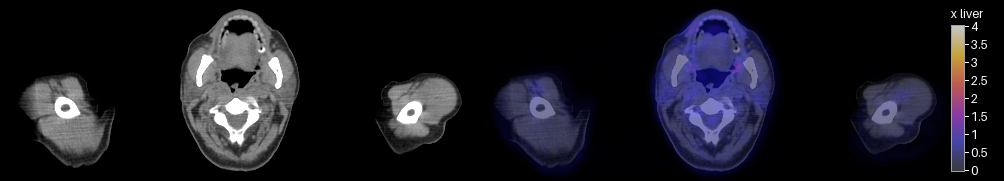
18F-FDG PET/CT, transverse slice; left: CT; right: fused PET/CT.
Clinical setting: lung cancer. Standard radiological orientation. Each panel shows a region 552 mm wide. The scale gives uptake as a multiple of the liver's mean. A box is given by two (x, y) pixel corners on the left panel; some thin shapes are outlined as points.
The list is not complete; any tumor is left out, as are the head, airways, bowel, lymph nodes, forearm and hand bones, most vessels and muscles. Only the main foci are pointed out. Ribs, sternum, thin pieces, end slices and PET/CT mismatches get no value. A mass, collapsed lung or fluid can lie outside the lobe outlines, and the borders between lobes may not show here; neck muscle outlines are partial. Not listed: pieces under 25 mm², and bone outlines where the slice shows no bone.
Level of the upper cervical spine.
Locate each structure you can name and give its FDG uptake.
| Structure | Location | Uptake |
|---|---|---|
| left humerus | (398, 101)-(421, 123) | about 0.3 x liver |
| right humerus | (55, 97)-(78, 117) | about 0.3 x liver |
| cervical vertebrae (parts of two levels) | outline (233, 99) (245, 103) (249, 110) (256, 108) (253, 101) (259, 110) (256, 120) (240, 134) (241, 143) (236, 140) (233, 142) (230, 139) (232, 134) (220, 123) (223, 116) (233, 130) (238, 131) (245, 125) (248, 109) (232, 113) (226, 108) and (210, 106)-(217, 114) and (215, 116)-(221, 123) | about 0.6 x liver |